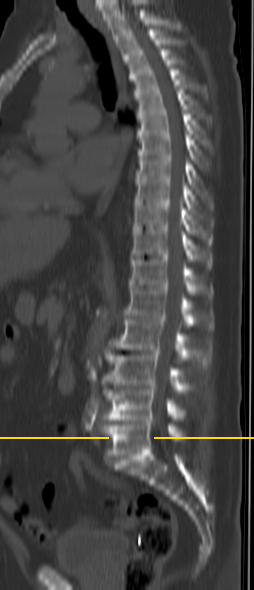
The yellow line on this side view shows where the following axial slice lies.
The line runs through the body of L5.
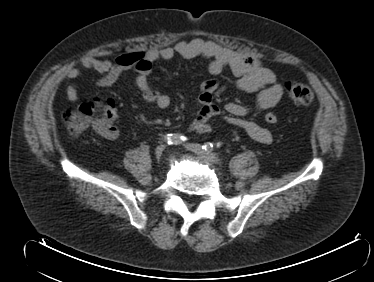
CT, axial slice, soft-tissue window.
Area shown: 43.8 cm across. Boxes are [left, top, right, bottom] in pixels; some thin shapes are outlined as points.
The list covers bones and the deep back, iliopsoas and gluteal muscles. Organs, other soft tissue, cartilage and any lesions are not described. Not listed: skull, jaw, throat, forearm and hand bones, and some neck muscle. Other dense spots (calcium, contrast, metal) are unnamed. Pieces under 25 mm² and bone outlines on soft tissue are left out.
Structures:
L5 vertebra: [155, 161, 228, 206] and outline 175,198 180,200 190,215 194,215 203,203 211,217 194,220 183,234 181,228 184,218 178,212 168,209
Left ilium: outline 315,159 322,166 317,178 307,179 268,197 253,210 238,234 230,234 228,225 236,217 245,196 266,193 288,184 301,175
Right ilium: outline 64,160 94,178 131,190 137,207 145,216 143,227 138,228 131,223 125,207 108,191 70,176 63,169
Sacrum: [228, 197, 240, 209] and [136, 192, 144, 200] and [205, 202, 213, 211] and [165, 200, 169, 207]
Left deep back muscles: [190, 222, 225, 250]
Right deep back muscles: [147, 208, 180, 246]
Left gluteus medius: [248, 181, 317, 227]
Right gluteus medius: [67, 180, 125, 217]
Left psoas: [229, 152, 257, 182]
Left iliopsoas: [249, 179, 280, 193]
Right psoas: [125, 148, 151, 181]
Right iliacus: [101, 174, 124, 185]